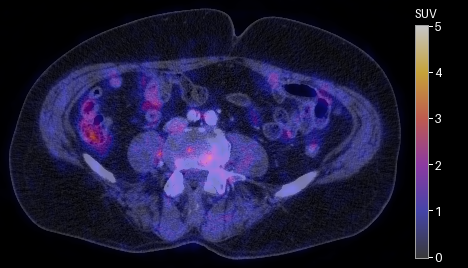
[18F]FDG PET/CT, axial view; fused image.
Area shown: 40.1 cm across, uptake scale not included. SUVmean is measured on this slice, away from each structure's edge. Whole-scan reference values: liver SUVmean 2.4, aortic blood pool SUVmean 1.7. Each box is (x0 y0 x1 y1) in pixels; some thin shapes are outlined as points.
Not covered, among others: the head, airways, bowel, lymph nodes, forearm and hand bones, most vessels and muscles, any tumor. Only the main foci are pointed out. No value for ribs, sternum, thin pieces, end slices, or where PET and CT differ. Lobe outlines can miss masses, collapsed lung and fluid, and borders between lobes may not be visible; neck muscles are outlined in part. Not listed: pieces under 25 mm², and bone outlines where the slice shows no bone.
Lower abdomen, at the iliac crests.
| Structure | Location | Uptake |
|---|---|---|
| left common iliac artery | (205 111 217 124) | - |
| right common iliac artery | (188 110 199 121) | - |
| right common iliac vein | (168 120 179 129) | - |
| left deep back muscles | (203 196 267 239) | SUVmean about 0.8 |
| right deep back muscles | (123 191 188 236) | SUVmean about 0.7 |
| left psoas | (231 134 265 175) | SUVmean about 1.0 |
| right psoas | (129 131 162 172) | SUVmean about 1.0 |
| left ilium | (274 171 318 198) | - |
| right ilium | outline 83,153 87,153 111,173 114,182 106,181 97,175 86,164 | - |
| vertebrae (parts of two levels) | outline 217,135 223,138 228,155 219,169 242,174 245,178 226,179 224,192 220,193 208,181 207,169 189,167 179,170 181,181 174,182 170,192 166,193 166,182 177,169 175,159 199,153 208,144 208,139 216,139 and (171 183 182 195) and (205 183 214 192) | - |